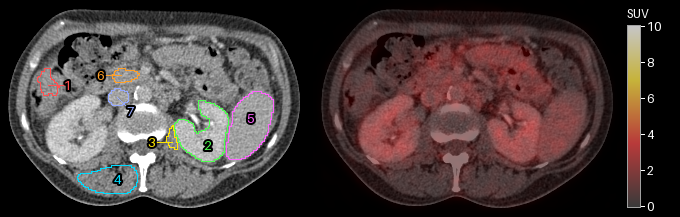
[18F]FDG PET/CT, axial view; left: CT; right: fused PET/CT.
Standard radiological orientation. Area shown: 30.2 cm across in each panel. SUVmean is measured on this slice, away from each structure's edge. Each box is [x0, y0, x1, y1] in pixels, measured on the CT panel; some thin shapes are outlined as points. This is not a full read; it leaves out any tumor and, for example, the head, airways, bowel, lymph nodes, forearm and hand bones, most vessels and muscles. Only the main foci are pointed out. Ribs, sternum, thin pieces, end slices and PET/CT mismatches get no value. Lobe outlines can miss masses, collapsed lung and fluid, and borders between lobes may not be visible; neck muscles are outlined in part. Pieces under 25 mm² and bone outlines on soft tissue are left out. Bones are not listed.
Abdominal level.
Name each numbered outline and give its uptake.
1: liver
2: left kidney, SUVmean about 2.2
3: left psoas
4: right deep back muscles, SUVmean about 0.5
5: spleen, SUVmean about 1.6
6: pancreas
7: inferior vena cava, SUVmean about 1.5
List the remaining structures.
Right kidney: [46, 96, 107, 161]; SUVmean about 2.1
Aorta: [134, 83, 151, 101]; SUVmean about 1.5
Left deep back muscles: [149, 160, 208, 195]; SUVmean about 0.6
Right psoas: [105, 128, 117, 153]